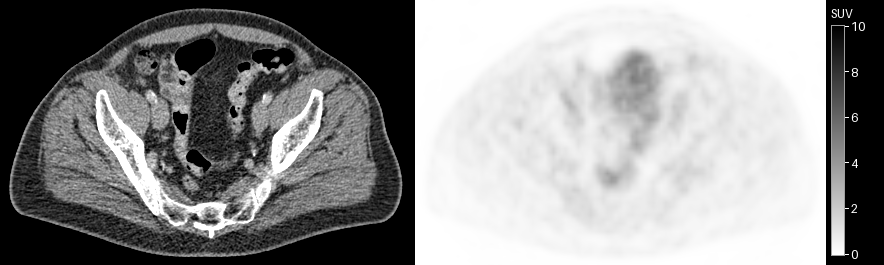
18F-FDG PET/CT, axial view; CT on the left, PET in inverted gray scale on the right.
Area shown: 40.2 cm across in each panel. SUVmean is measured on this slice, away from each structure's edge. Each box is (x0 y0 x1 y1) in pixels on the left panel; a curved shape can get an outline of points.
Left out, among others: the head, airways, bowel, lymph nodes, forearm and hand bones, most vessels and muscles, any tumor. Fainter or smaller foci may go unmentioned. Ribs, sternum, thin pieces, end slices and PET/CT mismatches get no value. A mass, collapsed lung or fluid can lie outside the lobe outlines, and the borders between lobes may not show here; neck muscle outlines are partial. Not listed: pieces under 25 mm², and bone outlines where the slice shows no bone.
The slice passes through the pelvis.
Left external iliac artery: (263 91 271 104). Right external iliac artery at (146 90 156 101). The left external iliac vein is at (252 100 268 130), mean SUV 1.9. The right iliac vein is at (152 99 168 129), mean SUV 1.9. Left gluteus maximus (257 167 373 226): mean SUV 0.6. Right gluteus maximus outline 47,167 86,177 119,193 138,207 151,211 159,219 160,227 140,226 56,195 44,181: mean SUV 0.5. Left gluteus medius (289 96 365 181): mean SUV 0.7. The right gluteus medius is at outline 63,102 71,103 71,124 77,138 87,150 120,174 125,183 112,183 86,170 52,163 47,158 44,144 47,116, mean SUV 0.7. Left gluteus minimus outline 334,93 343,96 336,127 317,149 301,156 320,130 327,99: mean SUV 0.8. The right gluteus minimus is at outline 81,93 88,94 91,100 95,129 114,154 115,164 90,146 81,133 76,118 76,97, mean SUV 0.8. Left iliopsoas muscle, (269 71 333 124), mean SUV 0.9. Right iliopsoas muscle, (89 76 148 130), mean SUV 0.8. Left iliac bone, outline 312,90 322,93 319,127 296,158 276,176 269,177 271,187 260,204 257,188 272,169 273,136 287,120 304,109, mean SUV 1.0. Right iliac bone outline 100,90 105,91 117,116 142,140 143,159 156,187 157,209 152,210 144,203 98,129 96,93: mean SUV 1.1. Sacrum outline 157,180 169,199 186,207 207,202 225,204 222,215 226,219 243,209 244,197 252,190 259,206 248,223 226,224 210,236 208,229 193,226 198,218 196,213 187,212 183,224 175,226 170,223 160,212: mean SUV 1.0.
There is also increased uptake at (210 55 235 90) and (220 93 228 99) (brightest of these: SUV up to 5.1 here).